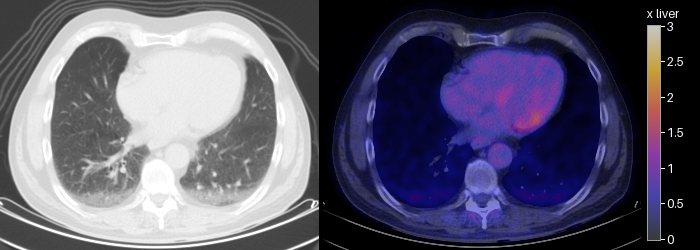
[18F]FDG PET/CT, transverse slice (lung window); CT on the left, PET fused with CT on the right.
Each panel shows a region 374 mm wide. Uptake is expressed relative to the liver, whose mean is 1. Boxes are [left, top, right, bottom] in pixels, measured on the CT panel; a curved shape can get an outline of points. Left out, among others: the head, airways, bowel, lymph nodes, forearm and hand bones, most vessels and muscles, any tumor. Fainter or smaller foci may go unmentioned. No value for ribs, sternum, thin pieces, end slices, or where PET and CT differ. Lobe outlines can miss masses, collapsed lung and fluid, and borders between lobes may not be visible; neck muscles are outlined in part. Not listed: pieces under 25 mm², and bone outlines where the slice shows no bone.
Thoracic level.
On this slice:
Lower lobe of the left lung: [180, 123, 276, 190]; about 0.3 x liver
Lower lobe of the right lung: [52, 119, 149, 195]; about 0.4 x liver
Middle lobe of the right lung: [51, 37, 129, 148]; about 0.2 x liver
Upper lobe of the left lung: [226, 55, 276, 127]; about 0.2 x liver
Heart muscle: outline 215,57 226,57 236,64 241,75 241,85 226,118 212,129 197,132 190,127 211,119 227,101 235,79 231,67 226,63 215,63 206,68 191,87 170,105 166,99 193,68; about 1.1 x liver
Left atrium: [148, 109, 188, 138]; about 0.8 x liver
Right atrium: [115, 76, 164, 122]; about 0.8 x liver
Left ventricle: [171, 63, 234, 125]; about 0.9 x liver
Right ventricle: [141, 50, 212, 99]; about 0.8 x liver
Aorta: [165, 144, 188, 168]; about 0.8 x liver
Left paraspinal muscles: [166, 211, 208, 228]; about 0.4 x liver
Right paraspinal muscles: [112, 212, 156, 229]; about 0.5 x liver
Sternum: [139, 33, 178, 45]
Vertebrae (parts of three levels): [143, 161, 169, 180] and [144, 178, 173, 193] and [143, 198, 152, 205] and [165, 199, 173, 204] and [143, 203, 176, 217] and [159, 218, 162, 228]
Right ribs: [74, 38, 80, 46] and [50, 59, 62, 81] and [44, 102, 51, 122] and [43, 141, 51, 163] and outline 58,187 81,211 94,214 94,216 82,215 62,201 55,191 55,188 and [136, 191, 144, 202]
Left ribs: [265, 60, 277, 82] and [277, 103, 284, 125] and [272, 145, 281, 165] and outline 260,188 263,190 266,188 266,190 256,202 237,214 233,213 and [172, 189, 183, 204]